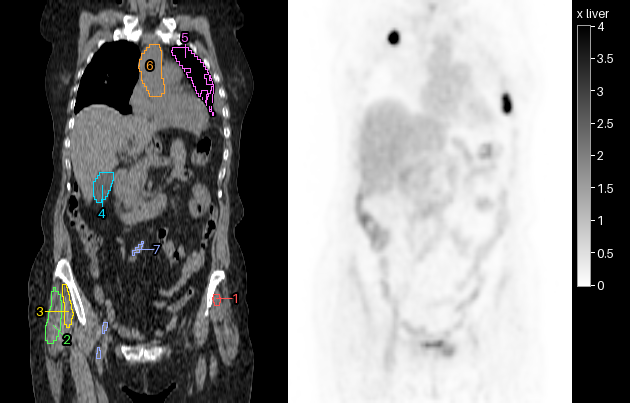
PET/CT with FDG, coronal view; CT on the left, PET in inverted gray scale on the right.
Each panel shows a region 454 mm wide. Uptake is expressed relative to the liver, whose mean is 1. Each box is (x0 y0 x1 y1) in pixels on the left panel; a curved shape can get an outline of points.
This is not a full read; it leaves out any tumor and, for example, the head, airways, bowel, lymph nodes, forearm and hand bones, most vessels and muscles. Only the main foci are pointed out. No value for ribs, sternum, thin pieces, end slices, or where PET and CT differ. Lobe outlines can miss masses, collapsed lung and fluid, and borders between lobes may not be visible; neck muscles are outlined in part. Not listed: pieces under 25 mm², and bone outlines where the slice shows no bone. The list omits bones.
The plane lies in the front part of the trunk.
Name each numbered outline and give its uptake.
1: left gluteus minimus
2: right gluteus medius, about 0.2 x liver
3: right gluteus minimus, about 0.3 x liver
4: gallbladder, about 0.8 x liver
5: upper lobe of the left lung, about 0.3 x liver
6: aorta, about 0.8 x liver
7: right iliac or femoral artery
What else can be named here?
Bladder: (144 344 156 349)
Liver: (70 103 161 202); here 1.0 times the whole liver's mean
Middle lobe of the right lung: (101 72 134 105)
Upper lobe of the right lung: (88 41 140 77); about 0.3 x liver
Pancreas: (122 156 170 208); about 0.7 x liver
Stomach with its contents: (146 134 161 155); about 0.7 x liver
Left lobe of the thyroid: (149 3 152 8)
Right lobe of the thyroid: (143 3 146 8)
Heart muscle: outline 173,87 183,87 184,91 189,91 195,97 200,97 208,112 208,121 202,130 184,130 183,127 177,127 176,124 171,124 168,121 163,111 162,103 165,106 170,106 172,115 182,125 200,125 203,121 201,106 190,96 179,96 178,99 173,99 171,96; about 0.5 x liver
Right atrium: (129 81 153 118); about 0.7 x liver
Left ventricle: (163 94 202 124); about 0.6 x liver
Right ventricle: (150 103 170 124); about 0.6 x liver
Right external iliac or femoral vein: (101 331 108 355)
Pulmonary trunk: (163 62 181 90); about 0.8 x liver
Left gluteus medius: (223 312 226 315)
Left iliopsoas muscle: (194 291 208 346); about 0.2 x liver
Right iliopsoas muscle: (78 287 101 355); about 0.3 x liver
Increased uptake in or close to the bladder lies at (138 344 141 346) and (146 344 152 346); brightest of these: up to 2.2 x liver.
There is a focus of increased uptake in the chest, right of the midline, next to the upper lobe of the right lung (peak above the display maximum of 4 x liver), at (99 28 112 46). A focus of increased uptake lies in the chest, left of the midline, next to the upper lobe of the left lung, at (213 94 224 115); peak above the display maximum of 4 x liver.
There is increased uptake outside the named organs at (75 219 77 221) (up to 2.1 x liver).